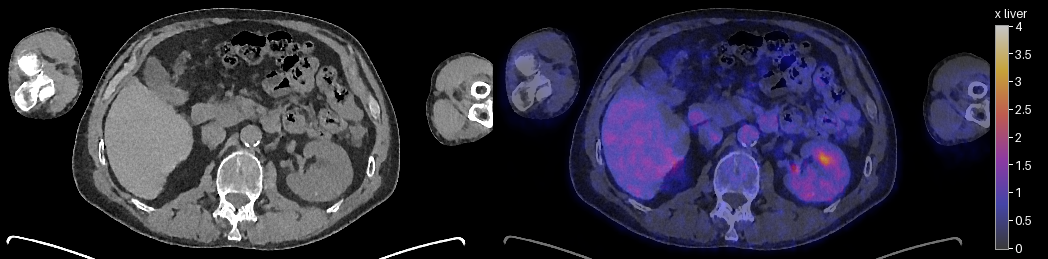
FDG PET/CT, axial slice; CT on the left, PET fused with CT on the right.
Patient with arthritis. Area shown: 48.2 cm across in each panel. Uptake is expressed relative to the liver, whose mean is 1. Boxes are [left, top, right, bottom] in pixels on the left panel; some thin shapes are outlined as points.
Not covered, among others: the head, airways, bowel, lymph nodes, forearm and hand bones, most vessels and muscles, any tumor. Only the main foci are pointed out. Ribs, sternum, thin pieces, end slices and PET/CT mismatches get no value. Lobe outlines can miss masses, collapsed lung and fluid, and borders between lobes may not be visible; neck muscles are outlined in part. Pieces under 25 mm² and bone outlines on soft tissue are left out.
Abdomen.
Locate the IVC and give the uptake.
At [200, 123, 224, 144]; about 0.9 x liver.
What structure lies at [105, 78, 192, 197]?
Liver, mean uptake on this slice 1.0 times the whole liver's mean.
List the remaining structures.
Left kidney: [288, 141, 353, 200]; about 1.2 x liver
Left ribs: [373, 107, 378, 117] and [367, 158, 374, 177] and [327, 201, 341, 212]
Right humerus: [44, 89, 52, 96]
Pancreas: [211, 100, 247, 125]; about 0.6 x liver
Vertebrae (parts of two levels): [213, 151, 262, 220] and [222, 206, 249, 239]; about 0.7 x liver
Right paraspinal muscles: [153, 209, 226, 239]; about 0.3 x liver
Right psoas muscle: [202, 167, 211, 189]
Left paraspinal muscles: [244, 210, 318, 242]; about 0.3 x liver
Gallbladder: [145, 59, 184, 102]; about 0.6 x liver
Aorta: [240, 125, 261, 144]; about 1.1 x liver
Left psoas muscle: [265, 166, 275, 199]
Right ribs: [99, 141, 104, 165] and [133, 200, 154, 211]
On PET there is increased uptake at [322, 153, 334, 165], in or next to the left kidney (up to 3.1 x liver).